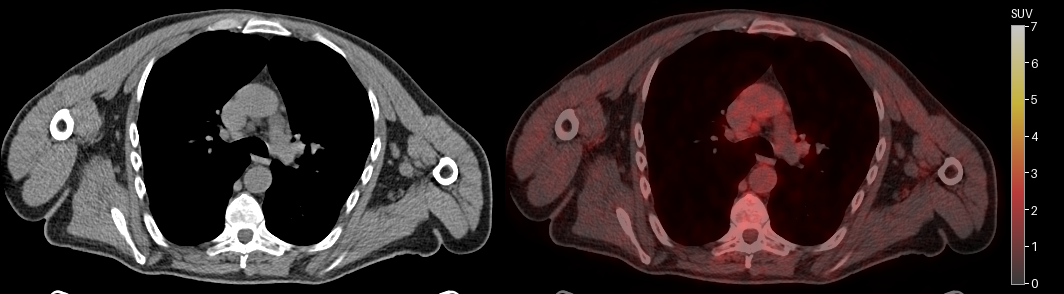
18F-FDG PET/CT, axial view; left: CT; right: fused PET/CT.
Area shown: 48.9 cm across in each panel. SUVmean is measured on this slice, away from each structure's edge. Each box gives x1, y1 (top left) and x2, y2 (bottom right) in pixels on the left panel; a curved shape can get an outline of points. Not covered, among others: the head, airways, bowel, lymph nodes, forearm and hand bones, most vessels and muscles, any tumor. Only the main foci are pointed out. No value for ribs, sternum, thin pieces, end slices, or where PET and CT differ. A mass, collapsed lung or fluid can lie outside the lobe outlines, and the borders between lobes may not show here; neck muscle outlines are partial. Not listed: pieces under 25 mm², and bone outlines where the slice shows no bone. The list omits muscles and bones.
Chest.
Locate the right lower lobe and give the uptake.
At x1=151 y1=153 x2=250 y2=245; SUVmean about 0.4.
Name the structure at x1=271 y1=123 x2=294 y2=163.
Pulmonary artery.
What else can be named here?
Aorta: x1=237 y1=83 x2=279 y2=117 and x1=244 y1=166 x2=273 y2=192; SUVmean about 1.5
Right upper lobe: x1=138 y1=32 x2=267 y2=197; SUVmean about 0.3
Left lower lobe: x1=263 y1=160 x2=337 y2=245; SUVmean about 0.5
Left upper lobe: x1=269 y1=36 x2=373 y2=209; SUVmean about 0.3